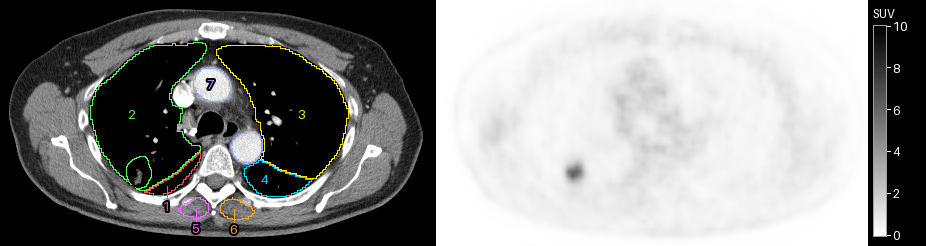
PET/CT with FDG, transverse slice; left: CT; right: PET, darker meaning more uptake.
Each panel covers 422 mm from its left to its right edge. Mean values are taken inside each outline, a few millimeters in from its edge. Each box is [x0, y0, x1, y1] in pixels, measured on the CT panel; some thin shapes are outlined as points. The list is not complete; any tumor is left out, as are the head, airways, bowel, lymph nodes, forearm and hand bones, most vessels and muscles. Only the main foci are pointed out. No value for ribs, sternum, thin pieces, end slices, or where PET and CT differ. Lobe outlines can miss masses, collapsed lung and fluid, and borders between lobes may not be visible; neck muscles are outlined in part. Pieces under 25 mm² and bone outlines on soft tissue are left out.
Chest.
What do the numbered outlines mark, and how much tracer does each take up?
1: right lower lobe
2: right upper lobe, SUVmean about 0.4
3: left upper lobe, SUVmean about 0.4
4: left lower lobe, SUVmean about 0.5
5: right deep back muscles, SUVmean about 0.9
6: left deep back muscles, SUVmean about 0.5
7: aorta, SUVmean about 1.5
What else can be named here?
Left scapula: outline 368,145 378,147 379,154 366,158 356,178 347,187 333,193 317,211 317,205 330,188 348,176 352,178 355,175
Right scapula: outline 61,135 66,138 73,164 100,184 114,207 107,206 106,196 95,181 82,176 71,166 67,151 52,142 53,138
Sternum: [199, 22, 230, 38]
Vertebrae (parts of two levels): [200, 145, 232, 176] and [198, 183, 211, 190] and [221, 185, 232, 190] and outline 198,186 212,193 220,193 230,188 234,188 234,192 221,199 213,207 212,203 202,193 198,192 and [183, 197, 191, 202]; SUVmean about 1.2
Right ribs: [84, 79, 102, 99] and [79, 111, 88, 128] and [89, 136, 103, 167] and outline 195,175 198,176 195,186 174,205 141,201 132,195 135,193 167,196 186,187
Left ribs: [321, 66, 345, 85] and [349, 99, 357, 116] and [341, 128, 352, 158] and outline 321,177 325,177 322,184 303,201 279,206 256,206 234,183 235,179 244,189 256,195 282,199 306,190
There is a focus of increased uptake in the right lung field, in or next to the right upper lobe (peak SUV 6.1 in this picture), at [130, 163, 147, 181].